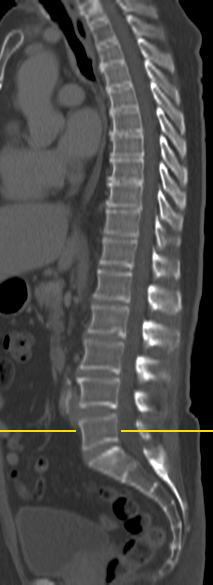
Sagittal CT along the spine; the yellow line, broken over the vertebra, marks the level of the next picture.
The line runs through the body of L5.
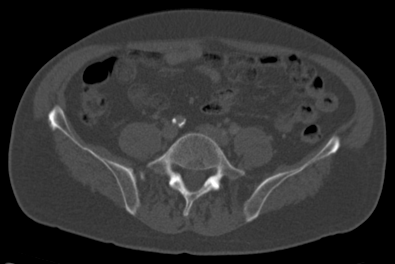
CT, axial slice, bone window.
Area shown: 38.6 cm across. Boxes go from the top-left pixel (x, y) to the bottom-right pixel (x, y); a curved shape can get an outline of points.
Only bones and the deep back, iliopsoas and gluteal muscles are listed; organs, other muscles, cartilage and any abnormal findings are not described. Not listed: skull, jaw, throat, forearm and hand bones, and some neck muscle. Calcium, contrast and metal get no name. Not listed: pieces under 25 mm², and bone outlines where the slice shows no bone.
Structures:
L5: outline (189, 133) (199, 133) (214, 141) (226, 160) (243, 174) (235, 178) (223, 175) (217, 182) (219, 189) (200, 195) (184, 215) (186, 199) (179, 190) (170, 187) (170, 176) (147, 165)
Left iliac bone: outline (333, 135) (340, 139) (334, 152) (273, 187) (257, 217) (246, 221) (244, 204) (264, 179) (305, 164)
Right iliac bone: outline (56, 104) (62, 108) (69, 129) (79, 141) (109, 161) (131, 168) (140, 204) (134, 215) (127, 211) (123, 193) (112, 171) (88, 150) (70, 140) (62, 130) (50, 126) (49, 111)
Left paraspinal muscles: (195, 198) to (239, 234)
Right paraspinal muscles: (143, 187) to (182, 231)
Left gluteus medius: (264, 159) to (332, 211)
Right gluteus medius: outline (55, 131) (108, 171) (117, 185) (117, 201) (70, 172) (53, 144) (52, 133)
Left psoas muscle: (233, 128) to (269, 164)
Right psoas muscle: (119, 124) to (160, 155)
Right iliacus muscle: (90, 145) to (117, 158)